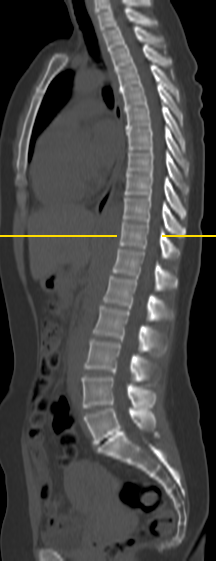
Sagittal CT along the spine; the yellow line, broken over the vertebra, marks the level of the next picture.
The line crosses the T11 vertebral body.
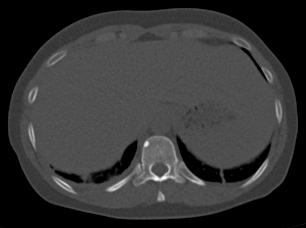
Axial CT, bone window.
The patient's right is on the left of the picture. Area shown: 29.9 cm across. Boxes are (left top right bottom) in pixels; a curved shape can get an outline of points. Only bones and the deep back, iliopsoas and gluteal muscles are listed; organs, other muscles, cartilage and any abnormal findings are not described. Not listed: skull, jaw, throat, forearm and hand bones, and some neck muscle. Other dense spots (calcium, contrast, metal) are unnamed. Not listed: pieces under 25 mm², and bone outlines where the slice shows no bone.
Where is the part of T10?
At (158 190 163 200).
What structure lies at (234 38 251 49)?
Left 7th rib.
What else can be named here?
Right 11th rib: (107 164 140 191)
T11 vertebra: (133 137 183 185)
Right 9th rib: (29 124 35 151)
Left 8th rib: (261 67 273 83)
Right 10th rib: (53 177 77 194)
Left 9th rib: (275 100 280 123)
Left deep back muscles: (164 183 219 203)
Left 10th rib: (241 160 266 186)
Right 7th rib: (47 52 65 66)
Left 11th rib: (179 162 204 184)
Right 8th rib: (29 87 37 103)
Right deep back muscles: (106 183 156 205)